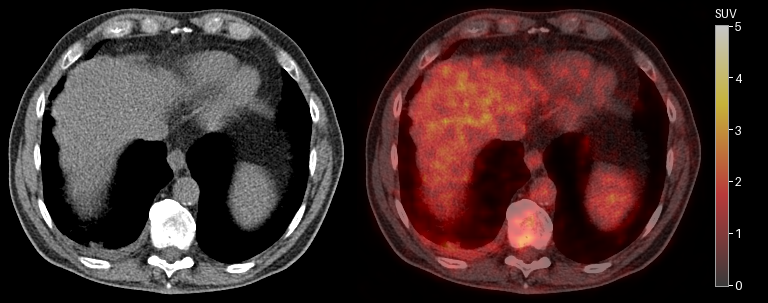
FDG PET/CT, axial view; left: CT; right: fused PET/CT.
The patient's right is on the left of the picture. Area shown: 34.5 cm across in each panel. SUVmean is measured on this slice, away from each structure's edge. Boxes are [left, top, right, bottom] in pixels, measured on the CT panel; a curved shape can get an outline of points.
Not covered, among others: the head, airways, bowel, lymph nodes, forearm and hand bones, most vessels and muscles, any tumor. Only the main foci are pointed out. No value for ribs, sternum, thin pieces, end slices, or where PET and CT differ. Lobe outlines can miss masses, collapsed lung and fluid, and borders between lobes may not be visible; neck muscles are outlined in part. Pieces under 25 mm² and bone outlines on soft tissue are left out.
Lower chest and upper abdomen.
Liver [51, 56, 174, 202]: mean SUV 1.9. Lower lobe of the left lung outline 278,119 311,124 308,172 300,205 271,245 238,262 221,262 207,254 198,242 196,224 201,186 188,166 188,153 204,136 229,135 232,171 223,199 227,217 242,232 263,229 284,208 296,177 292,138 286,129 278,126: mean SUV 0.3, well below the liver. Lower lobe of the right lung, outline 45,113 52,118 50,135 57,144 64,198 70,204 66,207 82,223 76,225 86,232 87,226 99,223 98,219 103,219 113,207 109,205 112,204 110,196 107,196 125,150 138,141 163,144 164,158 172,175 152,198 144,225 133,241 116,248 105,247 103,240 90,239 79,243 56,226 45,205 42,177 and [50, 78, 63, 98], mean SUV 0.6, well below the liver. Middle lobe of the right lung: [87, 44, 100, 57]. The upper lobe of the left lung is at [278, 70, 311, 123], mean SUV 0.3, well below the liver. Spleen, [232, 166, 274, 223], mean SUV 1.7, similar to the liver. Heart muscle, [202, 67, 258, 128], mean SUV 0.8, below the liver. Right ventricle [178, 50, 237, 98]: mean SUV 1.0, below the liver. The aorta is at [173, 176, 200, 205], mean SUV 1.5, below the liver. IVC [135, 119, 167, 140]: mean SUV 1.3, below the liver. The left paraspinal muscles are at [175, 267, 224, 285], mean SUV 0.5. Right paraspinal muscles, [116, 263, 163, 285], mean SUV 0.6. The vertebra is at [151, 201, 193, 249] and outline 151,257 164,261 166,264 173,264 177,261 179,263 190,263 192,261 193,263 192,266 174,269 168,276 165,270 158,265 148,263 148,258. Right ribs at [61, 52, 78, 68] and [38, 95, 43, 117] and [35, 146, 40, 169] and [39, 201, 50, 228] and [81, 258, 109, 268]. Left ribs at [284, 61, 298, 80] and [310, 101, 317, 121] and [309, 150, 315, 175] and [285, 207, 303, 237] and [225, 264, 252, 272].